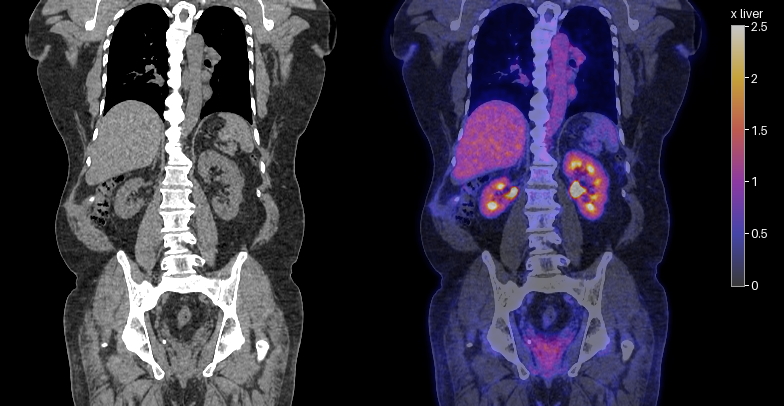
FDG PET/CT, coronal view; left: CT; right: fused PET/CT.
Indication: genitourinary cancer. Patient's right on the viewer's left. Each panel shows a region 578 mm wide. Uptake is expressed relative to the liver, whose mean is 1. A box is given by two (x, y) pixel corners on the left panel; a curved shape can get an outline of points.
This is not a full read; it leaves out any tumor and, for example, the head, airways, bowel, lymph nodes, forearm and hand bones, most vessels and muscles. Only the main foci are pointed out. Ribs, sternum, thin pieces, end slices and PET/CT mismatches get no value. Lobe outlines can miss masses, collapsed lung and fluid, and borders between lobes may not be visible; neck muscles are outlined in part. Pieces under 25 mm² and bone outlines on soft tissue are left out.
The plane lies in the back part of the trunk.
[{"structure": "right adrenal gland", "location": "(152, 150)-(159, 169)"}, {"structure": "left kidney", "location": "(198, 152)-(243, 220)", "uptake": "mean uptake 1.4 times the liver's"}, {"structure": "right kidney", "location": "(115, 179)-(143, 219)", "uptake": "mean uptake 1.4 times the liver's"}, {"structure": "liver", "location": "(86, 101)-(161, 187)", "uptake": "mean uptake on this slice 1.1 times the whole liver's mean"}, {"structure": "left lower lobe", "location": "(200, 72)-(251, 124)", "uptake": "mean uptake 0.2 times the liver's"}, {"structure": "right lower lobe", "location": "(104, 45)-(168, 119)", "uptake": "mean uptake 0.3 times the liver's"}, {"structure": "left upper lobe", "location": "(194, 7)-(248, 93)", "uptake": "mean uptake 0.3 times the liver's"}, {"structure": "right upper lobe", "location": "(108, 4)-(168, 59)", "uptake": "mean uptake 0.2 times the liver's"}, {"structure": "pancreas", "location": "(222, 145)-(233, 154)"}, {"structure": "spleen", "location": "(218, 114)-(252, 153)", "uptake": "mean uptake 0.6 times the liver's"}, {"structure": "aorta", "location": "(181, 35)-(203, 140)", "uptake": "mean uptake 0.8 times the liver's"}, {"structure": "pulmonary artery", "location": "(207, 47)-(213, 52)"}, {"structure": "left deep back muscles", "location": "(189, 0)-(199, 5)"}, {"structure": "right deep back muscles", "location": "(164, 0)-(179, 5)"}, {"structure": "left gluteus maximus", "location": "(252, 318)-(283, 405)", "uptake": "mean uptake 0.2 times the liver's"}, {"structure": "right gluteus maximus", "location": "(85, 312)-(111, 405)", "uptake": "mean uptake 0.2 times the liver's"}, {"structure": "left gluteus medius", "location": "(241, 258)-(277, 336)", "uptake": "mean uptake 0.2 times the liver's"}, {"structure": "right gluteus medius", "location": "(94, 256)-(122, 323)", "uptake": "mean uptake 0.2 times the liver's"}, {"structure": "left gluteus minimus", "location": "(241, 315)-(249, 324)"}, {"structure": "right gluteus minimus", "location": "(119, 293)-(128, 329)"}, {"structure": "left psoas", "location": "(192, 177)-(215, 250)", "uptake": "mean uptake 0.1 times the liver's"}, {"structure": "left iliacus", "location": "(224, 264)-(230, 270)"}, {"structure": "right psoas", "location": "(136, 191)-(161, 267)", "uptake": "mean uptake 0.1 times the liver's"}, {"structure": "right iliopsoas", "location": "(129, 261)-(143, 280)"}, {"structure": "left ilium, acetabulum and ischium", "location": "outline (240, 252) (246, 252) (247, 254) (239, 271) (234, 311) (239, 322) (243, 341) (239, 348) (234, 349) (221, 361) (216, 362) (210, 376) (207, 377) (203, 374) (204, 366) (213, 361) (216, 342) (219, 338) (224, 316) (222, 308) (216, 304) (220, 294) (221, 281) (231, 276) (232, 267)", "uptake": "mean uptake 0.1 times the liver's"}, {"structure": "right ilium, acetabulum and ischium", "location": "outline (119, 251) (122, 251) (126, 256) (127, 263) (130, 265) (132, 279) (137, 284) (141, 284) (144, 281) (144, 292) (153, 306) (143, 312) (143, 317) (152, 358) (163, 372) (161, 379) (157, 379) (154, 376) (151, 365) (134, 351) (127, 348) (127, 344) (123, 341) (123, 331) (127, 324) (131, 303) (129, 302) (125, 274) (122, 265) (117, 260)", "uptake": "mean uptake 0.1 times the liver's"}, {"structure": "sacrum", "location": "(145, 274)-(220, 305)", "uptake": "mean uptake 0.1 times the liver's"}, {"structure": "left femur", "location": "(257, 340)-(268, 358)", "uptake": "mean uptake 0.2 times the liver's"}, {"structure": "left scapula", "location": "outline (258, 0) (261, 0) (263, 7) (264, 17) (267, 19) (271, 19) (273, 23) (270, 30) (267, 30) (264, 27) (263, 24) (263, 10) (262, 9) (262, 6)"}, {"structure": "right scapula", "location": "outline (97, 0) (100, 0) (97, 6) (94, 25) (91, 30) (86, 30) (86, 22) (94, 17)"}, {"structure": "vertebrae (parts of 13 levels)", "location": "(174, 1)-(195, 9) and (173, 10)-(194, 30) and (170, 29)-(189, 44) and (166, 43)-(182, 56) and (172, 57)-(181, 62) and (173, 66)-(178, 68) and (172, 116)-(182, 125) and (169, 130)-(179, 146) and (168, 147)-(185, 163) and (163, 167)-(190, 184) and (162, 189)-(190, 207) and (162, 210)-(191, 231) and (164, 232)-(196, 253) and (161, 255)-(204, 275)", "uptake": "mean uptake 0.4 times the liver's"}, {"structure": "right ribs", "location": "(163, 7)-(171, 15) and (115, 9)-(123, 18) and (107, 25)-(113, 34) and (104, 40)-(108, 49) and (104, 54)-(107, 65) and (103, 73)-(105, 84) and (100, 100)-(103, 113) and (93, 128)-(97, 140) and (86, 157)-(89, 165) and (90, 198)-(93, 200)"}, {"structure": "left ribs", "location": "(234, 7)-(245, 18) and (194, 12)-(201, 18) and (246, 25)-(251, 33) and (247, 37)-(252, 44) and (249, 51)-(252, 62) and (250, 69)-(252, 84) and (252, 98)-(254, 113) and (254, 129)-(258, 143) and (261, 161)-(263, 170) and (257, 189)-(259, 195)"}]
Increased uptake in or close to the left kidney lies at (205, 182)-(220, 197), (206, 161)-(215, 168) and (222, 204)-(228, 210); brightest of these: peak above 2.5 times the liver's mean, the top of the scale. Increased uptake in or close to the right kidney lies at (122, 202)-(131, 209), (133, 183)-(138, 188) and (140, 188)-(152, 197); brightest of these: peak above 2.5 times the liver's mean, the top of the scale.